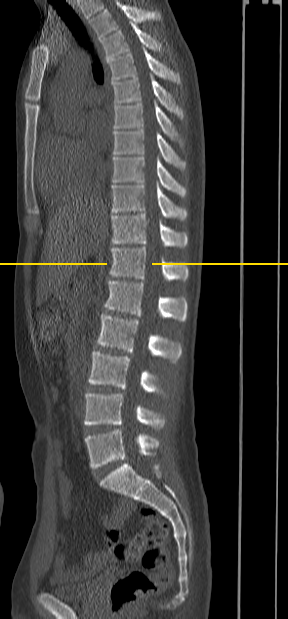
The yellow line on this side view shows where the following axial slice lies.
Level: T12.
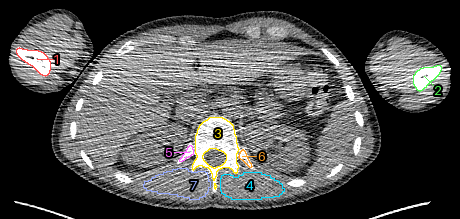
Transverse CT slice, soft-tissue window.
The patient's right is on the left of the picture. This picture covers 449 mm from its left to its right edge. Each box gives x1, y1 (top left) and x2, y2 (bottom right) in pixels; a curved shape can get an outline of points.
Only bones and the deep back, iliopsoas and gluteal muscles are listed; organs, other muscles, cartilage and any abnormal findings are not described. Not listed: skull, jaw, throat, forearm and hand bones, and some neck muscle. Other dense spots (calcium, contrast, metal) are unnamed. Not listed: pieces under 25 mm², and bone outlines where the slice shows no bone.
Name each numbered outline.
1: right humerus
2: left humerus
3: T12 vertebra
4: left deep back muscles
5: right 12th rib
6: left 12th rib
7: right deep back muscles
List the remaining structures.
Left 6th rib: x1=324 y1=50 x2=338 y2=64
Left 7th rib: x1=347 y1=86 x2=353 y2=97
Left 8th rib: x1=356 y1=112 x2=362 y2=124
Left 9th rib: x1=354 y1=138 x2=359 y2=153
Left 10th rib: x1=329 y1=165 x2=341 y2=176
Left 11th rib: x1=288 y1=180 x2=304 y2=185
Right 6th rib: x1=117 y1=42 x2=131 y2=54
Right 7th rib: x1=94 y1=72 x2=100 y2=83
Right 8th rib: x1=77 y1=100 x2=81 y2=109
Right 9th rib: x1=70 y1=123 x2=75 y2=136
Right 10th rib: x1=81 y1=153 x2=91 y2=166
Right 11th rib: x1=117 y1=175 x2=130 y2=181